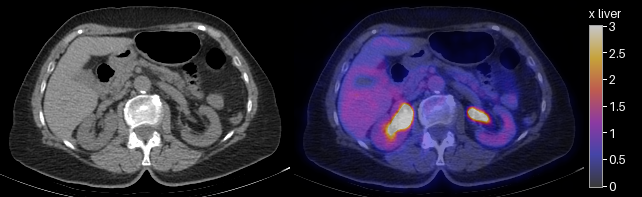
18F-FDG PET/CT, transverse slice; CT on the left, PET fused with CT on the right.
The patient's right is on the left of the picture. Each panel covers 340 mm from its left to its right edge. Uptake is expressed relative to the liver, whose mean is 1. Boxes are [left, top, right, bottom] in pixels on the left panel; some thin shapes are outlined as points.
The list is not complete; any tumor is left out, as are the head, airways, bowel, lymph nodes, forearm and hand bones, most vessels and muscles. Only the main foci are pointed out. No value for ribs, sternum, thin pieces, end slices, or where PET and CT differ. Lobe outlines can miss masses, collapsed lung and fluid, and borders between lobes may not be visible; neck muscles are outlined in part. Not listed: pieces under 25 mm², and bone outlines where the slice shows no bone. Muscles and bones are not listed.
Abdominal level.
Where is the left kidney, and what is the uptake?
At [181, 105, 221, 145]; about 1.0 x liver.
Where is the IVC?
At [111, 89, 124, 98].
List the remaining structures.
Gallbladder: [74, 68, 95, 85]
Liver: [43, 36, 132, 138]; here 0.9 times the whole liver's mean
Aorta: [133, 76, 150, 90]; about 0.8 x liver
Right kidney: [76, 114, 115, 149]; about 1.6 x liver
Stomach with its contents: [108, 31, 200, 66]; about 0.2 x liver
Pancreas: [112, 61, 136, 85] and [155, 68, 178, 80]; about 0.7 x liver
On PET there is increased uptake at [173, 107, 194, 122], in or next to the left kidney (peak above the display maximum of 3 x liver). Increased uptake in or close to the right kidney lies at [91, 103, 119, 138]; peak above the display maximum of 3 x liver.